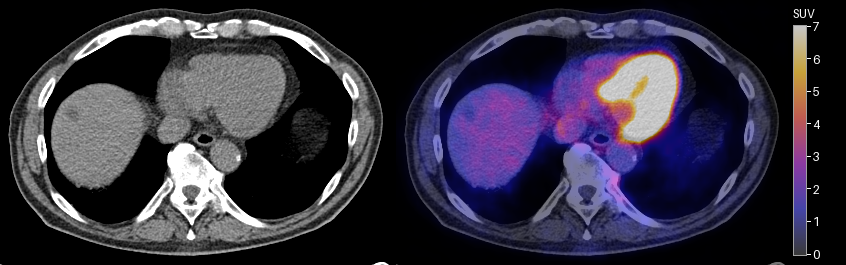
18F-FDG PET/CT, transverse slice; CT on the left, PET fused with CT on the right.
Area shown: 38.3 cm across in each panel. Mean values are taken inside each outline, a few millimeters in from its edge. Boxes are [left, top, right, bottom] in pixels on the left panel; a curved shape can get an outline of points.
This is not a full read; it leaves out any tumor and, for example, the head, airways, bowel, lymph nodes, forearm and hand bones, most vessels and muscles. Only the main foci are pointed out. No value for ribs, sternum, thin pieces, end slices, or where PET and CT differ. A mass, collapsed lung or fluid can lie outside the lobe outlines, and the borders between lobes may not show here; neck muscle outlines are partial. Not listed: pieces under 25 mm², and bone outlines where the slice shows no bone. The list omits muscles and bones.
Lower chest and upper abdomen.
The liver is at [52, 84, 143, 183], SUVmean 2.1. Left lower lobe, [224, 87, 351, 218], SUVmean 0.6. The right lower lobe is at outline 52,94 63,98 52,114 49,147 58,172 76,187 92,190 112,184 123,175 144,136 151,137 158,144 169,145 162,183 131,217 112,223 93,220 76,209 50,180 44,111, SUVmean 0.4. Right middle lobe, [53, 36, 169, 96], SUVmean 0.2. The left upper lobe is at outline 273,37 286,37 296,42 328,67 342,86 312,87 303,92 297,70, SUVmean 0.1. Myocardium, outline 256,56 271,56 282,64 286,73 285,96 265,129 254,135 233,135 218,123 210,105 230,77, above SUV 7, the top of the scale. Right atrium, [158, 79, 199, 118], SUVmean 2.3. Left ventricle [224, 62, 280, 124]: above SUV 7, the top of the scale. The right ventricle is at [178, 51, 255, 106], SUVmean 4.7. The aorta is at [210, 141, 240, 172], SUVmean 1.6. Inferior vena cava, [158, 116, 189, 143], SUVmean 2.6.